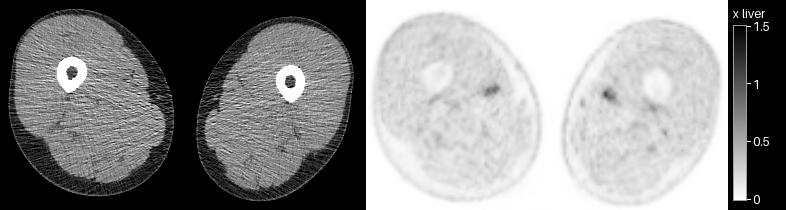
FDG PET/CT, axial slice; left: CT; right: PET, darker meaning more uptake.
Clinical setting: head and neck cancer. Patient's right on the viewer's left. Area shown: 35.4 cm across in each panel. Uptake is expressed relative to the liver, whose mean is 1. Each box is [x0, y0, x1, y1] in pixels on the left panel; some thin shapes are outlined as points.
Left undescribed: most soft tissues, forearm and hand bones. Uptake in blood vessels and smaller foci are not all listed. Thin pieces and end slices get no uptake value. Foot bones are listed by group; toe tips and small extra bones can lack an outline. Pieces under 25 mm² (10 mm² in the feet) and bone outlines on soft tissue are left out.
Thigh level.
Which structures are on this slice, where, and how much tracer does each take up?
Outlined structures:
Left femur: [275, 64, 304, 102]; about 0.1 x liver
Right femur: [56, 56, 86, 92]; about 0.1 x liver